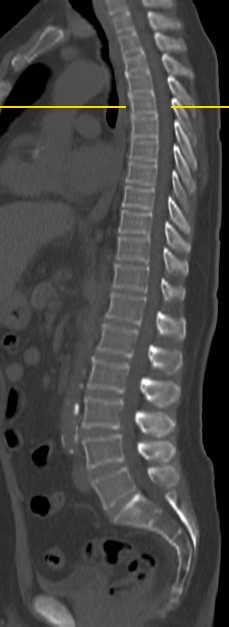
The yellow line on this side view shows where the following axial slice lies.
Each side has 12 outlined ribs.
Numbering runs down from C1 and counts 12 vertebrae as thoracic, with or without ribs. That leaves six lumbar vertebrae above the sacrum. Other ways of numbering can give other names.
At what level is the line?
The slice is at T5.
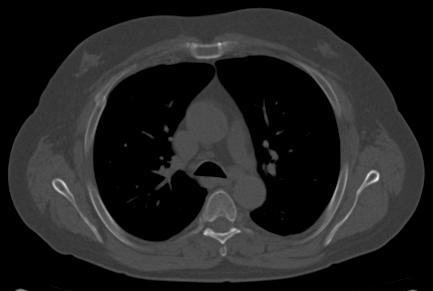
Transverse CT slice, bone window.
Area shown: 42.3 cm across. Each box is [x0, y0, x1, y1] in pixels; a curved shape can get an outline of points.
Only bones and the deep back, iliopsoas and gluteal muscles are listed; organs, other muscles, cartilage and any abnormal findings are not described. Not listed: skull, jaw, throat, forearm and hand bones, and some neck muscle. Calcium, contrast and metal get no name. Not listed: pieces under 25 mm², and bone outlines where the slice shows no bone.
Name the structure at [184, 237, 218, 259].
Right paraspinal muscles.
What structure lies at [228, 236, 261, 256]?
Left paraspinal muscles.
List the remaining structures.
Right rib 6: [187, 216, 203, 235]
Left scapula: outline 371,170 378,172 377,181 360,192 353,209 326,243 331,230 351,208 358,188
Right scapula: outline 55,178 61,179 66,184 77,207 95,227 102,242 97,239 74,205 53,187 52,180
Right rib 5: outline 88,187 94,188 104,209 120,228 124,238 137,247 124,243 105,226 91,201
Part of T4: [221, 247, 226, 255]
Sternum: [190, 42, 223, 58]
Left rib 4: outline 301,63 313,71 317,71 328,82 337,99 340,115 333,109 329,97 325,95 315,77
Right rib 4: outline 121,73 123,73 114,82 110,83 109,90 104,96 104,106 98,117 92,142 85,153 85,133 87,132 91,113 96,106 96,96 107,86 113,77 120,76
T5: [204, 191, 235, 221] and [202, 227, 241, 243] and [245, 230, 252, 236]
Left rib 5: outline 345,165 348,170 346,182 337,209 317,235 302,241 314,234 324,221